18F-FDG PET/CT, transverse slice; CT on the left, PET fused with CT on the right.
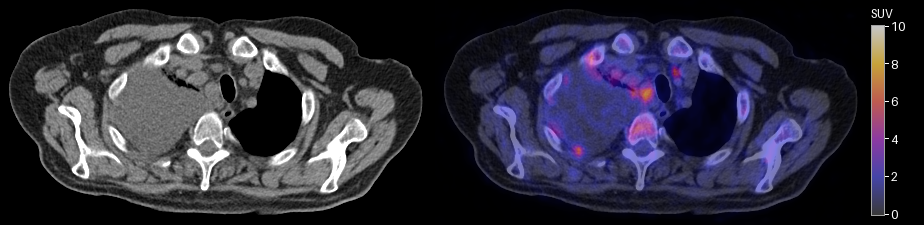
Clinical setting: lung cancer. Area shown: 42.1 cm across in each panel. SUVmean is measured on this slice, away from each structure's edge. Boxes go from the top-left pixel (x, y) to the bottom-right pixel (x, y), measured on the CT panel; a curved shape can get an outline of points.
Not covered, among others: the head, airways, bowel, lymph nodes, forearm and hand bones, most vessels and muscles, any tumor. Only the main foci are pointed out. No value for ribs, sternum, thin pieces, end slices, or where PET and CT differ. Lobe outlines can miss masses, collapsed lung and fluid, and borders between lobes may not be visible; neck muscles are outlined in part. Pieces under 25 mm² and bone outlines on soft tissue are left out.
Lower neck and top of the chest.
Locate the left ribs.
At (264, 52) to (288, 74) and (303, 92) to (314, 123) and (224, 128) to (234, 140) and (270, 149) to (295, 163).
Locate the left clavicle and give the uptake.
At (232, 38) to (258, 57); SUVmean about 2.3.
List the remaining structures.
Vertebra: outline (204, 116) (219, 120) (223, 140) (219, 148) (229, 152) (213, 163) (204, 190) (201, 188) (202, 166) (187, 153) (195, 149) (202, 157) (210, 157) (219, 150) (212, 139) (204, 139) (200, 144) (193, 141) (196, 123)
Right deep back muscles: (172, 158) to (200, 182); SUVmean about 0.7
Left deep back muscles: (213, 158) to (242, 182); SUVmean about 0.9
Right scapula: outline (61, 105) (78, 110) (81, 137) (88, 145) (112, 153) (121, 164) (107, 155) (90, 154) (86, 157) (87, 176) (76, 174) (72, 170) (78, 160) (75, 126) (59, 111); SUVmean about 1.6
Left upper lobe: (230, 72) to (300, 154); SUVmean about 0.5
Right clavicle: (176, 34) to (198, 53); SUVmean about 2.5
Left scapula: outline (352, 119) (358, 119) (365, 126) (366, 136) (346, 146) (345, 166) (337, 186) (334, 190) (324, 191) (322, 186) (333, 164) (326, 157) (314, 159); SUVmean about 2.0
Right ribs: (142, 47) to (168, 67) and (109, 74) to (126, 99) and (110, 127) to (126, 151)
Focal uptake in the lower neck or upper chest, near the midline, at (193, 78) to (219, 105): peak SUV 7.4 in this picture. Focal uptake in the lower neck or upper chest, right of the midline, at (137, 145) to (148, 156): peak SUV 6.1 in this picture. There is a focus of increased uptake in the lower neck or upper chest, left of the midline (peak SUV 5.7 in this picture), at (236, 66) to (245, 78). Focal uptake at the edge of a right rib, at (150, 50) to (165, 79): peak SUV 5.6 in this picture. There is a focus of increased uptake in the spine (peak SUV 5.3 in this picture), at (196, 121) to (215, 135). A focus of increased uptake lies in the lower neck or upper chest, right of the midline, at (173, 70) to (188, 84); peak SUV 3.9 in this picture.